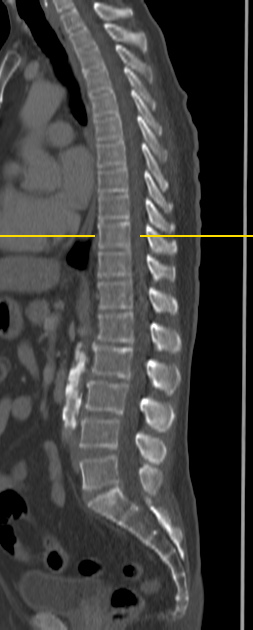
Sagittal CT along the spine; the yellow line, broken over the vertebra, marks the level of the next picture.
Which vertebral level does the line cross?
Level: T10.
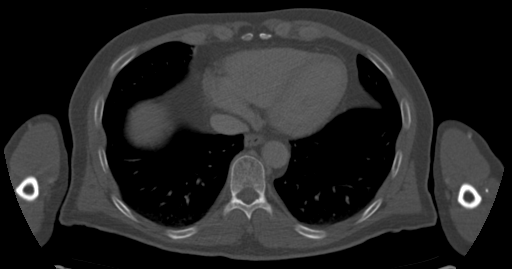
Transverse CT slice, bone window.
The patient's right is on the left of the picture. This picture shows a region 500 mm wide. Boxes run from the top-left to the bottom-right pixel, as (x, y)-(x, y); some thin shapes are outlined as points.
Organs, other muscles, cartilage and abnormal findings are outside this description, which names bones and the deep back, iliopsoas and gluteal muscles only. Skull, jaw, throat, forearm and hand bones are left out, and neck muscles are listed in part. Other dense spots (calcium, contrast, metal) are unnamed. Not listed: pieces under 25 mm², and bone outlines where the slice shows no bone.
[{"structure": "T10 vertebra", "location": "(224, 156)-(271, 218)"}, {"structure": "left 6th rib", "location": "(368, 51)-(391, 76)"}, {"structure": "left 7th rib", "location": "(401, 99)-(410, 127)"}, {"structure": "left 8th rib", "location": "(392, 150)-(402, 175)"}, {"structure": "left 9th rib", "location": "(358, 198)-(382, 221)"}, {"structure": "left 10th rib", "location": "(294, 225)-(327, 238)"}, {"structure": "right 6th rib", "location": "(111, 48)-(136, 70)"}, {"structure": "right 7th rib", "location": "(95, 96)-(103, 124)"}, {"structure": "right 8th rib", "location": "(98, 147)-(106, 170)"}, {"structure": "right 9th rib", "location": "(112, 194)-(136, 220)"}, {"structure": "right 10th rib", "location": "(164, 228)-(194, 238)"}, {"structure": "left humerus", "location": "(457, 182)-(481, 209)"}, {"structure": "right humerus", "location": "(16, 175)-(38, 201)"}, {"structure": "left deep back muscles", "location": "(254, 213)-(296, 244)"}, {"structure": "right deep back muscles", "location": "(201, 211)-(243, 241)"}]